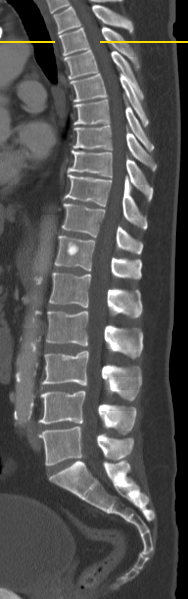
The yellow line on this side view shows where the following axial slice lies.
The slice is at T4.
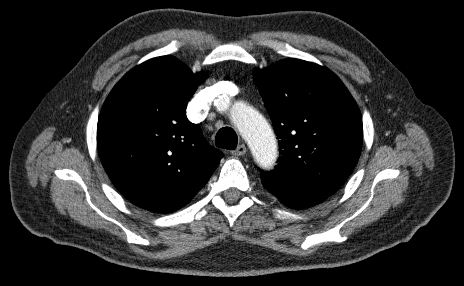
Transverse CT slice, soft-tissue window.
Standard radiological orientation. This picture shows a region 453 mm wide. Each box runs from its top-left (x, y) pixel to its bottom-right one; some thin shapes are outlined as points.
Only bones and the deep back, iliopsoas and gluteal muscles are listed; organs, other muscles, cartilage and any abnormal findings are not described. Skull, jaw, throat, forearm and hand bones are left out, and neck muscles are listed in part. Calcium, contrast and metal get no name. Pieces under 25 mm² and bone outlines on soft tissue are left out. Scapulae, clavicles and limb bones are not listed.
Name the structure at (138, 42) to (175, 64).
Right 2nd rib.
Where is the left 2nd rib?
At (279, 45) to (322, 65).
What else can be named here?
Sternum: (204, 44) to (255, 64)
Part of T5: (196, 211) to (205, 218) and (215, 196) to (222, 201)
Left 3rd rib: (363, 114) to (372, 148)
Right 5th rib: outline (212, 185) (215, 187) (215, 193) (189, 221) (158, 224) (159, 219) (178, 213) (206, 197)
Left deep back muscles: (238, 209) to (274, 235)
Right 4th rib: (104, 185) to (129, 213)
Right 3rd rib: (87, 112) to (97, 159)
Left 4th rib: (340, 171) to (362, 202)
Left 5th rib: (276, 212) to (289, 216) and (251, 193) to (266, 206)
Right deep back muscles: (192, 211) to (226, 236)
T4 vertebra: (215, 159) to (248, 190) and outline (213, 199) (225, 203) (226, 206) (235, 206) (247, 200) (251, 200) (252, 204) (239, 213) (230, 224) (226, 214) (213, 204)